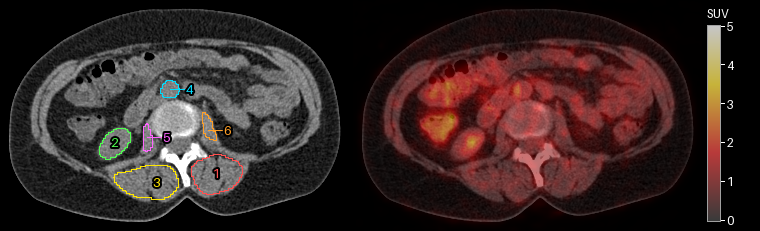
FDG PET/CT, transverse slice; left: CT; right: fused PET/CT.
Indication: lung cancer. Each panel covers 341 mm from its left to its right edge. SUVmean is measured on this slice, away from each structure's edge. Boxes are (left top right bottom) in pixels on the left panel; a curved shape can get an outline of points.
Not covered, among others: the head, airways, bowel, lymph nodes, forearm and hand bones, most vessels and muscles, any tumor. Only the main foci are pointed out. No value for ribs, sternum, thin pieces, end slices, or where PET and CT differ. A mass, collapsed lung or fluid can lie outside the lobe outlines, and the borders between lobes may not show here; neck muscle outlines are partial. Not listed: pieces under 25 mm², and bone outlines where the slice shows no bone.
Abdominal level.
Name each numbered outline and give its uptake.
1: left deep back muscles, SUVmean 0.8
2: right kidney, SUVmean 1.9
3: right deep back muscles, SUVmean 0.8
4: aorta, SUVmean 1.6
5: right psoas
6: left psoas
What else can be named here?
Vertebrae (parts of two levels): (191 143 205 157) and (159 148 167 159) and outline 189,151 192,151 196,157 189,160 185,166 185,173 188,177 188,185 185,185 179,169 175,164 166,160 166,155 173,154 181,160 183,155